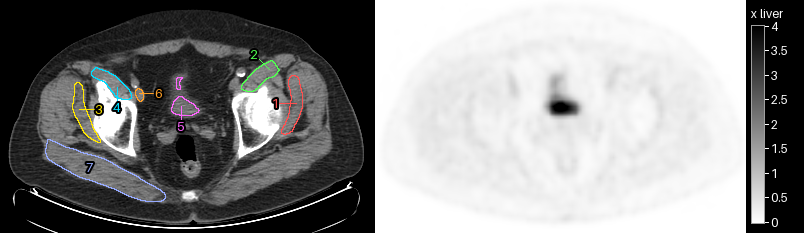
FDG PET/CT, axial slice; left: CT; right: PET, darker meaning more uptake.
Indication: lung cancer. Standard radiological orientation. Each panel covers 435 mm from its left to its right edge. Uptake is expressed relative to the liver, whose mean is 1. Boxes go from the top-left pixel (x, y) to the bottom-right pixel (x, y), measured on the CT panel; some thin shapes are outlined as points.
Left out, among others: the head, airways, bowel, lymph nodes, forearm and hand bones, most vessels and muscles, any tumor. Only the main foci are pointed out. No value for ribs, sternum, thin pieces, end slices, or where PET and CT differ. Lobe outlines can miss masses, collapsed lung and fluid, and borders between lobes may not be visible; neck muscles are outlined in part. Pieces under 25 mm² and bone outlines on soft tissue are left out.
Pelvic level.
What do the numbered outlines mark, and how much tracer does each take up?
1: left gluteus minimus, mean uptake 0.3 times the liver's
2: left iliopsoas, mean uptake 0.3 times the liver's
3: right gluteus minimus, mean uptake 0.3 times the liver's
4: right iliopsoas, mean uptake 0.4 times the liver's
5: urinary bladder, peak above 4 times the liver's mean, the top of the scale
6: right external iliac or femoral vein
7: right gluteus maximus, mean uptake 0.3 times the liver's
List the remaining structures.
Left external iliac or femoral artery: (236, 68) to (245, 77)
Right external iliac artery: (131, 79) to (138, 87)
Left external iliac or femoral vein: (229, 78) to (238, 90)
Left gluteus maximus: outline (319, 133) (328, 136) (328, 149) (304, 168) (228, 202) (214, 202) (210, 199) (212, 191) (234, 174); mean uptake 0.3 times the liver's
Left gluteus medius: (296, 75) to (323, 138); mean uptake 0.3 times the liver's
Right gluteus medius: (39, 82) to (75, 143); mean uptake 0.4 times the liver's
Left ilium and acetabulum: (233, 87) to (278, 157); mean uptake 0.2 times the liver's
Right ilium and acetabulum: (94, 82) to (136, 156); mean uptake 0.2 times the liver's
Coccyx or lowest sacrum: (182, 191) to (196, 199)
Left femur: (253, 98) to (281, 128)